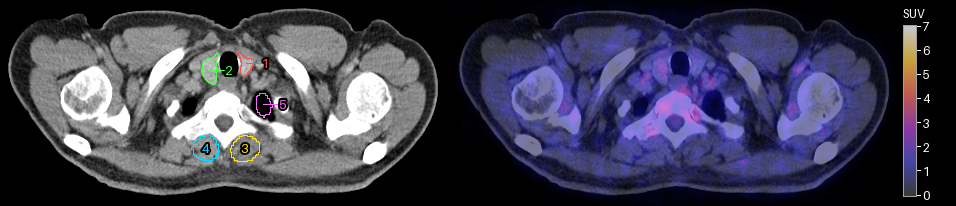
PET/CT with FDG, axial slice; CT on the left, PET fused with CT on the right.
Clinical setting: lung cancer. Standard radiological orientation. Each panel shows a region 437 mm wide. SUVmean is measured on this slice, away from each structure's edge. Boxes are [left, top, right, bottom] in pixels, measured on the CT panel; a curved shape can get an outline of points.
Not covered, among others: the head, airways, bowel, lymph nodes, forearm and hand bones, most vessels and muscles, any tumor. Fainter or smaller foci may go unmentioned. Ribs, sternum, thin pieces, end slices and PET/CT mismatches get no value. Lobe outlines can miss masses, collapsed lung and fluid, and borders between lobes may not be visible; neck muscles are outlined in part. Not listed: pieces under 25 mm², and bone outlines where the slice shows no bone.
Level of the thoracic inlet.
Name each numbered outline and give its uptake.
1: left thyroid lobe
2: right thyroid lobe, SUVmean about 2.0
3: left deep back muscles, SUVmean about 0.8
4: right deep back muscles, SUVmean about 1.1
5: left upper lobe
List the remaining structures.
Right upper lobe: [185, 101, 193, 112]
Left clavicle: [276, 52, 308, 93]; SUVmean about 0.7
Right clavicle: outline 181,48 185,50 182,58 147,95 149,79 155,66 166,55; SUVmean about 0.6
Left humerus: [346, 73, 391, 124]; SUVmean about 0.8
Right humerus: [61, 67, 111, 120]; SUVmean about 0.9
Left scapula: [327, 114, 371, 139] and [363, 142, 387, 163]; SUVmean about 0.9
Right scapula: [92, 106, 129, 135] and [64, 134, 90, 154]; SUVmean about 1.0
Vertebrae (parts of two levels): [205, 92, 239, 111] and outline 231,112 236,112 246,124 252,124 256,131 240,132 224,146 209,131 192,140 186,137 190,128 204,122 210,113 216,115 212,119 216,129 220,133 227,132 234,123 233,116 228,114; SUVmean about 1.9
Right ribs: [168, 101, 178, 115] and [173, 107, 205, 137]
Left ribs: [274, 98, 287, 112] and outline 242,106 261,121 285,125 292,128 292,131 285,137 279,137 274,134 274,130 269,124 244,116 241,111